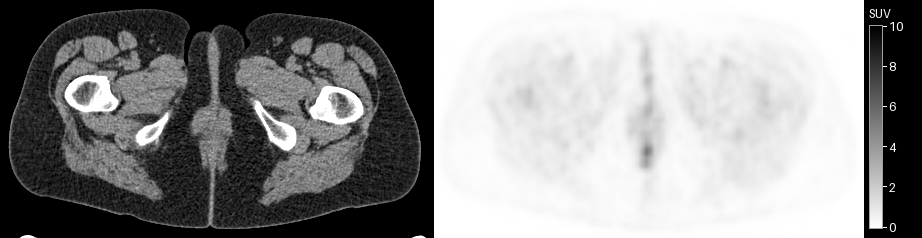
FDG PET/CT, axial slice; CT on the left, PET in inverted gray scale on the right.
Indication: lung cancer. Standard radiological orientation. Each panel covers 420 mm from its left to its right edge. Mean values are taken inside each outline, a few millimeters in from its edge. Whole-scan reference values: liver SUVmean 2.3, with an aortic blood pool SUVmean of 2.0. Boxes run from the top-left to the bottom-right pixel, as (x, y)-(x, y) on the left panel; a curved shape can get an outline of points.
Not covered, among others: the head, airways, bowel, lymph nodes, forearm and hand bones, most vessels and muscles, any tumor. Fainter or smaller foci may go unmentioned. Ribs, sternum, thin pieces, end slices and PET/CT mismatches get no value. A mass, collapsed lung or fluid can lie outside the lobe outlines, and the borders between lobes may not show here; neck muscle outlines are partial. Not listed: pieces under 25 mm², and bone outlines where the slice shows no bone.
The slice passes through the pelvis.
[{"structure": "left gluteus maximus", "location": "(266, 138)-(360, 202)", "uptake": "SUVmean 0.8"}, {"structure": "right gluteus maximus", "location": "(64, 130)-(157, 196)", "uptake": "SUVmean 0.7"}, {"structure": "left iliopsoas", "location": "(314, 80)-(322, 89)"}, {"structure": "left inferior pubic (ischiopubic) ramus and ischium", "location": "(253, 100)-(296, 149)", "uptake": "SUVmean 1.0"}, {"structure": "right inferior pubic (ischiopubic) ramus and ischium", "location": "(136, 112)-(168, 145)", "uptake": "SUVmean 1.0"}, {"structure": "left femur", "location": "(310, 86)-(363, 124)", "uptake": "SUVmean 1.3"}, {"structure": "right femur", "location": "(65, 75)-(117, 112)", "uptake": "SUVmean 1.3"}]
Further areas of uptake in the abdomen or pelvis: (210, 146)-(216, 156); peak SUV 5.3 in this picture.